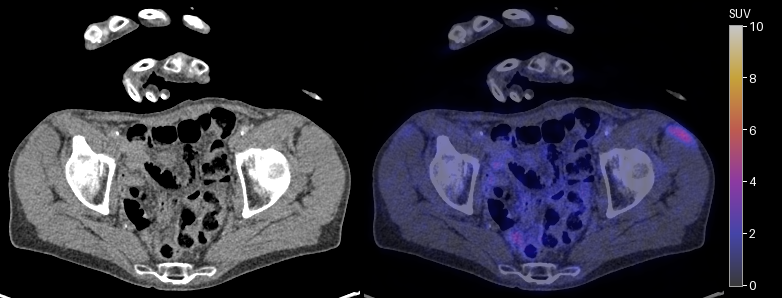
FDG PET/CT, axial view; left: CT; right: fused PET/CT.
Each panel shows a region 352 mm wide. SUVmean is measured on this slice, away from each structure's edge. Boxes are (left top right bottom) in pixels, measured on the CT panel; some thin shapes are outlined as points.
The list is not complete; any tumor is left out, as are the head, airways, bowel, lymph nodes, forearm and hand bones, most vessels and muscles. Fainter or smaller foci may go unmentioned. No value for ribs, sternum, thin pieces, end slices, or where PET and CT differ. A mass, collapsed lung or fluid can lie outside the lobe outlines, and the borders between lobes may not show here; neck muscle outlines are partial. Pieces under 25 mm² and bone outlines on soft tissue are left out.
Pelvis.
[{"structure": "left external iliac or femoral artery", "location": "(239 125 249 135)"}, {"structure": "right external iliac or femoral artery", "location": "(110 129 118 136)"}, {"structure": "left external iliac or femoral vein", "location": "(229 131 240 148)"}, {"structure": "right external iliac or femoral vein", "location": "(116 136 126 152)"}, {"structure": "left gluteus maximus", "location": "outline 318,213 331,215 312,241 270,250 234,267 225,265 235,251 275,223", "uptake": "SUVmean 0.6"}, {"structure": "right gluteus maximus", "location": "outline 24,202 42,213 66,217 93,236 117,246 132,263 132,270 124,269 103,256 42,238 25,216", "uptake": "SUVmean 0.6"}, {"structure": "left gluteus medius", "location": "(279 139 338 216)", "uptake": "SUVmean 0.8"}, {"structure": "right gluteus medius", "location": "(16 139 57 213)", "uptake": "SUVmean 0.8"}, {"structure": "left gluteus minimus", "location": "outline 302,139 308,140 311,157 305,185 291,202 270,210 295,178", "uptake": "SUVmean 0.9"}, {"structure": "right gluteus minimus", "location": "outline 48,136 55,137 55,155 78,204 62,198 48,178 44,165 44,145", "uptake": "SUVmean 0.8"}, {"structure": "left iliopsoas", "location": "(242 117 294 145)", "uptake": "SUVmean 0.8"}, {"structure": "right iliopsoas", "location": "(61 117 114 155)", "uptake": "SUVmean 1.0"}, {"structure": "left ilium and acetabulum", "location": "(236 148 289 218)", "uptake": "SUVmean 0.8"}, {"structure": "right ilium and acetabulum", "location": "(65 136 115 213)", "uptake": "SUVmean 1.0"}, {"structure": "sacrum", "location": "(135 263 215 282)", "uptake": "SUVmean 0.7"}]